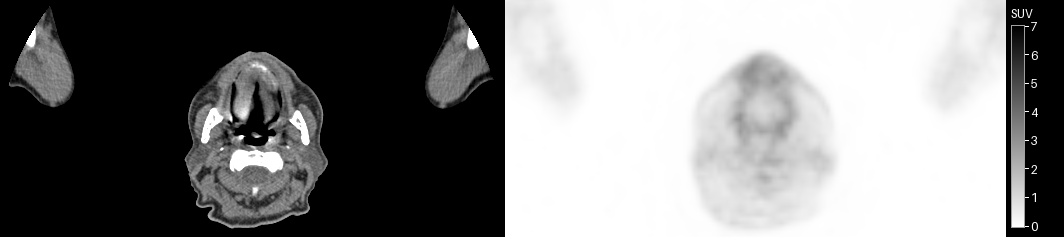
[18F]FDG PET/CT, axial view; CT on the left, PET in inverted gray scale on the right.
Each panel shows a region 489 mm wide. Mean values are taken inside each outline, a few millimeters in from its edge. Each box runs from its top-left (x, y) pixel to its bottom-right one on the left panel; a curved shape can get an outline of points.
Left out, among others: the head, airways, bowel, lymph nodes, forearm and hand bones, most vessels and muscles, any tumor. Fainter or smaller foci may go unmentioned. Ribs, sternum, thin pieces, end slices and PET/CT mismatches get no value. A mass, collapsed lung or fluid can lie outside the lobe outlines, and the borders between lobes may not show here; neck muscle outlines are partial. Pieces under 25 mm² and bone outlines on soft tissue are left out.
Level of the upper cervical spine.
| Structure | Location | Uptake |
|---|---|---|
| left humerus | (468, 35) to (476, 48) | - |
| right humerus | (28, 36) to (34, 46) | - |
| cervical vertebrae (parts of two levels) | (233, 150) to (281, 171) and (230, 160) to (233, 169) | mean SUV 1.9 |
A focus of increased uptake lies at the level of the upper neck, over 4 cm in front of the spine, near the midline, at (236, 60) to (257, 86); SUV up to 3.1 here. There is a focus of increased uptake at the level of the upper neck, right of the midline, in front of the spine (SUV up to 3.0 here), at (230, 113) to (239, 133). There is a focus of increased uptake at the level of the upper neck, over 4 cm in front of the spine (SUV up to 2.9 here), at (265, 73) to (277, 85). A focus of increased uptake lies at the level of the upper neck, left of the midline, in front of the spine, at (269, 121) to (284, 135); SUV up to 2.9 here.